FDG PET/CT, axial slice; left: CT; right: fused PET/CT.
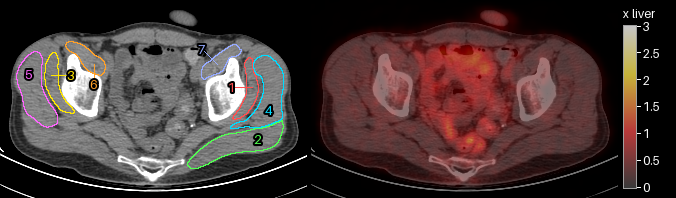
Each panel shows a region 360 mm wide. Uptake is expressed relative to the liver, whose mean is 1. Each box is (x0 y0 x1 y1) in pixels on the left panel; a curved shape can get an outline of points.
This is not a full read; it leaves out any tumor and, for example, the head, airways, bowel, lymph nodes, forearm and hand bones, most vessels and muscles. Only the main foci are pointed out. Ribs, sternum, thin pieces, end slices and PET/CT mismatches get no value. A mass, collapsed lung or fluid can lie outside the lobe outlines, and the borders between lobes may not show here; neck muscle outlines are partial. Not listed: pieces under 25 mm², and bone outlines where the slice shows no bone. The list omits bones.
Pelvis.
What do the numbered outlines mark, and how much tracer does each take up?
1: left gluteus minimus, mean uptake 0.3 times the liver's
2: left gluteus maximus, mean uptake 0.3 times the liver's
3: right gluteus minimus, mean uptake 0.4 times the liver's
4: left gluteus medius, mean uptake 0.3 times the liver's
5: right gluteus medius, mean uptake 0.3 times the liver's
6: right iliopsoas, mean uptake 0.5 times the liver's
7: left iliopsoas, mean uptake 0.3 times the liver's
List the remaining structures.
Left external iliac artery: (198 61 204 67)
Right external iliac artery: (103 53 109 59)
Left external iliac vein: (190 66 199 81)
Right external iliac vein: (107 59 113 72)
Right gluteus maximus: outline 26,115 43,127 79,131 97,139 114,155 116,164 109,166 85,153 55,150 34,144 24,130; mean uptake 0.3 times the liver's